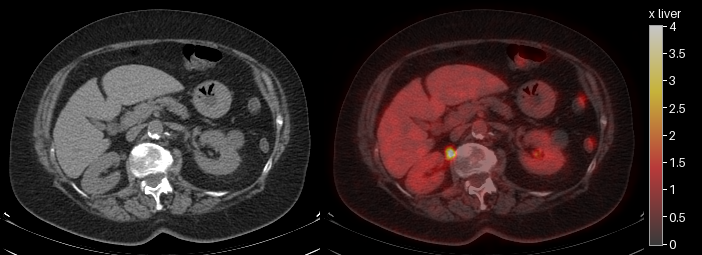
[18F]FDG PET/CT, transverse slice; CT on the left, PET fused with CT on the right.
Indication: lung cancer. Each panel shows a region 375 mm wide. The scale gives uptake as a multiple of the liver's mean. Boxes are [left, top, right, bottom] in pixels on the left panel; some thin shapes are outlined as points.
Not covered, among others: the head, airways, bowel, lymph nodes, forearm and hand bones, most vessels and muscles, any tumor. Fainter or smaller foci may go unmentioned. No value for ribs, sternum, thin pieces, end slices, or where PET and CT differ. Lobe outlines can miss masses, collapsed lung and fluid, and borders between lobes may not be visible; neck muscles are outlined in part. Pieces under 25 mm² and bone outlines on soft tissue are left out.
The slice passes through the abdomen.
Anatomy and uptake:
Left kidney: [194, 130, 239, 174]; mean uptake 1.0 times the liver's
Right kidney: [81, 152, 119, 193]; mean uptake 1.2 times the liver's
Liver: [53, 65, 183, 178]; mean uptake on this slice 1.0 times the whole liver's mean
Pancreas: [122, 97, 188, 127]; mean uptake 0.7 times the liver's
Stomach: [193, 82, 230, 118]; mean uptake 0.6 times the liver's
Aorta: [148, 120, 162, 137]; mean uptake 0.8 times the liver's
Inferior vena cava: [126, 126, 141, 141]
Left deep back muscles: [163, 188, 209, 213]; mean uptake 0.3 times the liver's
Right deep back muscles: [102, 197, 153, 219]; mean uptake 0.3 times the liver's
Left psoas: [174, 153, 180, 171]
Right psoas: [128, 171, 133, 184]
Vertebrae (parts of two levels): [132, 143, 171, 170] and [134, 169, 152, 176] and [162, 178, 171, 191] and outline 161,183 166,190 159,194 158,202 161,207 156,208 157,202 154,196 150,193 146,193 145,187 155,188
Right rib: [75, 187, 84, 195]
Left ribs: [277, 117, 282, 127] and [264, 159, 271, 172] and [206, 192, 226, 195]
On PET there is increased uptake at [121, 147, 131, 159], in or next to the right kidney (peak above 4 times the liver's mean, the top of the scale).